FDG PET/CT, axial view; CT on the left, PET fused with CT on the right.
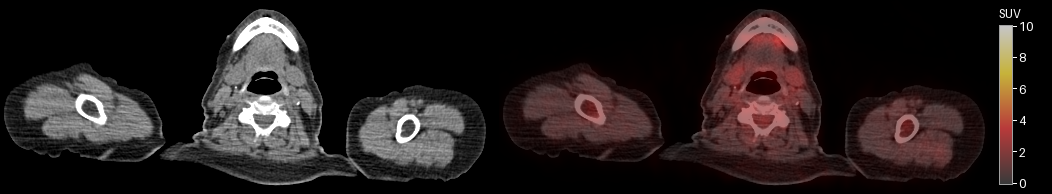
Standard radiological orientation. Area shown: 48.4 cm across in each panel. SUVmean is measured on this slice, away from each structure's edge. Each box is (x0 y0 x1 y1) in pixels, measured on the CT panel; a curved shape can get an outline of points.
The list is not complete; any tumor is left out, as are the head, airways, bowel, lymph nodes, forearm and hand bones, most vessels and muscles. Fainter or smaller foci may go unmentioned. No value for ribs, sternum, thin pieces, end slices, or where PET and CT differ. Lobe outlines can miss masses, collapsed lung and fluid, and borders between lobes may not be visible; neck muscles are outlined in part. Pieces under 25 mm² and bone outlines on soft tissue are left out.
Level of the middle cervical spine.
Anatomy and uptake:
Left humerus: (396 114 419 143); mean SUV 1.7
Right humerus: (75 94 106 124); mean SUV 1.7
Cervical vertebrae (parts of two levels): (260 96 270 100) and outline 249,102 264,107 283,102 279,109 285,110 290,121 285,126 277,124 268,135 260,134 255,141 257,131 254,125 238,118 243,108 251,107
A focus of increased uptake lies at the level of the middle of the neck, over 4 cm in front of the spine, at (273 37 283 44); SUV up to 3.7 here.